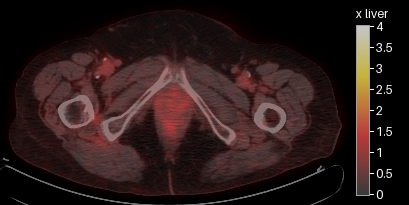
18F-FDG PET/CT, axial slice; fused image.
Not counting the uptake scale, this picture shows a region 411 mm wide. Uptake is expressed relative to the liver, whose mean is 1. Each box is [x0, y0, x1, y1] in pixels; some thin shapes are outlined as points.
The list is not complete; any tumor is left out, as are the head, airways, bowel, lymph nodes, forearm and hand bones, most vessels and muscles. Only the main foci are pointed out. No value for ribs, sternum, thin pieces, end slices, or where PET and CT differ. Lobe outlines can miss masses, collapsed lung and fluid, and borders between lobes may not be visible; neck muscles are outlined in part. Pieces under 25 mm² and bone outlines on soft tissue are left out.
Pelvic level.
On this slice:
- Left gluteus maximus: [205, 142, 279, 181]; mean uptake 0.3 times the liver's
- Right gluteus maximus: [66, 139, 141, 179]; mean uptake 0.3 times the liver's
- Left iliopsoas: [256, 94, 264, 102]
- Right iliopsoas: [82, 83, 92, 96]
- Left ischium and pubic bone: outline 180,68 184,70 192,89 213,115 233,131 235,136 230,143 226,143 215,133 194,100 173,81; mean uptake 0.4 times the liver's
- Right ischium and pubic bone: outline 167,66 171,71 171,80 144,102 115,139 109,140 102,123 126,112 158,80; mean uptake 0.3 times the liver's
- Left femur: [254, 102, 285, 132]; mean uptake 0.3 times the liver's
- Right femur: [58, 95, 93, 128]; mean uptake 0.3 times the liver's